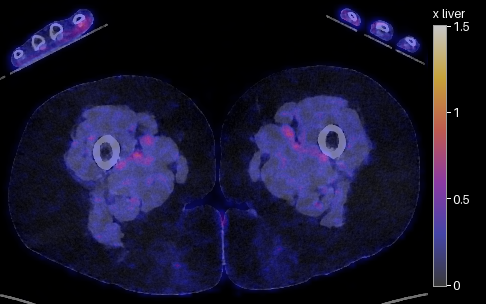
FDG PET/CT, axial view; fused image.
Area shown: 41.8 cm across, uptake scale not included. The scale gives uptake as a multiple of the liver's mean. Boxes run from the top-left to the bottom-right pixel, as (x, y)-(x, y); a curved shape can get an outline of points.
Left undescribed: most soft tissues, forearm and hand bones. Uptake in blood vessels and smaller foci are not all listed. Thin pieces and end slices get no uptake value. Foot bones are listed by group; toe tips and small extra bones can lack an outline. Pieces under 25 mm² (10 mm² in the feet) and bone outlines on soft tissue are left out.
The slice passes through the thighs.
[{"structure": "right gluteus maximus", "location": "(96, 209)-(118, 240)", "uptake": "mean uptake 0.2 times the liver's"}, {"structure": "left femur", "location": "(319, 123)-(345, 157)", "uptake": "mean uptake 0.1 times the liver's"}, {"structure": "right femur", "location": "(93, 134)-(120, 168)", "uptake": "mean uptake 0.2 times the liver's"}]